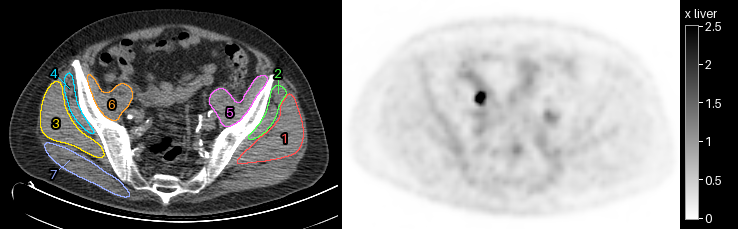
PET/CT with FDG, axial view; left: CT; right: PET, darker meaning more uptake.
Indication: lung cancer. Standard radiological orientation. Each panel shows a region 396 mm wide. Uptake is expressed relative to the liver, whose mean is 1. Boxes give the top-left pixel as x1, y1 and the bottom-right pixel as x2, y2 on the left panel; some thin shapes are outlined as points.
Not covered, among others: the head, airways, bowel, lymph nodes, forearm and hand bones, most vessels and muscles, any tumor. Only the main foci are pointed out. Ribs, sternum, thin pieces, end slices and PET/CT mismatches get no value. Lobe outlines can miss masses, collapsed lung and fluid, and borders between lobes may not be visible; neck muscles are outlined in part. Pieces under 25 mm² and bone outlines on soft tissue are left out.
The slice passes through the pelvis.
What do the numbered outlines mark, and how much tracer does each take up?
1: left gluteus medius, mean uptake 0.3 times the liver's
2: left gluteus minimus, mean uptake 0.3 times the liver's
3: right gluteus medius, mean uptake 0.3 times the liver's
4: right gluteus minimus, mean uptake 0.3 times the liver's
5: left iliopsoas, mean uptake 0.3 times the liver's
6: right iliopsoas, mean uptake 0.4 times the liver's
7: right gluteus maximus, mean uptake 0.3 times the liver's
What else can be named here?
Left iliac artery: x1=208 y1=110 x2=215 y2=118
Right iliac artery: x1=127 y1=109 x2=136 y2=118
Left iliac vein: x1=202 y1=118 x2=214 y2=130
Right iliac vein: x1=134 y1=112 x2=142 y2=122
Left gluteus maximus: x1=206 y1=161 x2=293 y2=197; mean uptake 0.3 times the liver's
Left ilium: outline 271,75 275,78 260,120 240,141 220,172 215,177 209,176 208,169 220,134 246,115; mean uptake 0.5 times the liver's
Right ilium: outline 75,60 79,63 97,109 123,130 126,149 124,176 119,177 114,171 99,134 81,109 76,73 72,65; mean uptake 0.7 times the liver's
Sacrum: outline 125,135 132,150 131,159 136,170 147,183 156,175 167,175 185,184 204,168 206,182 197,192 179,192 170,196 166,202 150,189 134,187 127,179; mean uptake 0.5 times the liver's
There is increased uptake outside the named organs at x1=133 y1=91 x2=143 y2=103 (peak above 2.5 times the liver's mean, the top of the scale).